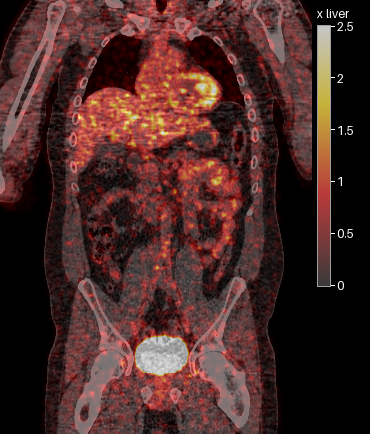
18F-FDG PET/CT, coronal reformat; fused image.
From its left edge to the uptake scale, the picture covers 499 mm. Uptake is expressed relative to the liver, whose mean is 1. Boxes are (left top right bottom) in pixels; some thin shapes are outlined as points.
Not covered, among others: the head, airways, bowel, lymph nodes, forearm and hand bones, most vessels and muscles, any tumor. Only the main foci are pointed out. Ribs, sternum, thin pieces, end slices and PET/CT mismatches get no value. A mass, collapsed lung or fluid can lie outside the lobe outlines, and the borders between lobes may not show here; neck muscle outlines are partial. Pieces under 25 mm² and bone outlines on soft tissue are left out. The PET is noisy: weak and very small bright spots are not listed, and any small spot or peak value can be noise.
The plane lies in the middle of the trunk.
On this slice:
Urinary bladder: (141 352 178 368); peak above 2.5 times the liver's mean, the top of the scale
Gallbladder: (94 141 125 160); mean uptake 0.2 times the liver's
Liver: (75 89 207 172); here 1.0 times the whole liver's mean
Right lower lobe: (82 98 85 102)
Right middle lobe: (84 67 137 97); mean uptake 0.2 times the liver's
Left upper lobe: (187 38 243 106); mean uptake 0.2 times the liver's
Right upper lobe: (93 37 139 69); mean uptake 0.2 times the liver's
Pancreas: (135 163 157 203) and (168 150 197 165); mean uptake 0.4 times the liver's
Stomach: (187 125 219 153); mean uptake 0.4 times the liver's
Left thyroid lobe: (161 0 176 17); mean uptake 0.8 times the liver's
Right thyroid lobe: (144 0 160 17); mean uptake 0.6 times the liver's
Myocardium: outline 190,70 205,72 213,76 217,82 219,88 217,102 204,112 178,112 171,105 169,89 177,102 186,108 205,106 213,96 212,85 206,78 201,75 191,75 190,77 180,75 182,72 189,72; mean uptake 1.4 times the liver's
Right atrium: (135 66 168 106); mean uptake 0.9 times the liver's
Left ventricle: (169 76 212 107); mean uptake 1.1 times the liver's
Aorta: (151 41 177 86) and (160 207 170 254); mean uptake 0.8 times the liver's
Left iliac artery: outline 168,257 170,260 172,279 180,305 176,303 171,283 169,282 165,261
Right iliac artery: outline 155,283 156,283 156,286 155,286 154,287 154,291 153,292 153,297 152,298 152,300 150,302 150,303 149,304 148,307 146,309 146,310 143,311 142,312 142,313 141,313 140,314 140,316 138,316 138,314 139,313 139,311 140,310 140,308 141,307 141,306 142,306 143,305 143,302 145,300 145,298 146,298 148,295 150,295 151,294 151,293 152,293 153,292 153,290 154,289 154,287 155,286
Right common iliac artery: (155 258 163 279)
Left iliac vein: outline 161,267 162,272 170,283 174,298 167,294 157,282 161,273 and (183 317 190 333)
Right iliac vein: (147 265 156 295) and (133 318 140 335)
Portal and splenic vein: (151 166 157 173) and (172 163 178 169) and (131 132 137 135)
Pulmonary artery: (167 48 182 65); mean uptake 0.8 times the liver's
Left gluteus medius: (235 292 253 360); mean uptake 0.3 times the liver's
Right gluteus medius: (65 293 85 363); mean uptake 0.3 times the liver's
Left gluteus minimus: (224 311 240 361); mean uptake 0.3 times the liver's
Right gluteus minimus: (85 304 97 351); mean uptake 0.2 times the liver's
Left iliopsoas: (177 248 228 336); mean uptake 0.2 times the liver's
Right iliopsoas: (94 251 146 338); mean uptake 0.2 times the liver's
Left ilium and acetabulum: outline 233,277 240,277 245,283 245,288 229,309 224,323 220,341 225,351 221,354 206,354 201,360 196,360 194,376 190,373 190,367 188,366 190,352 197,340 218,317 225,304; mean uptake 0.4 times the liver's
Left pubic bone: (169 387 180 404); mean uptake 0.6 times the liver's
Right ilium and acetabulum: outline 85,277 90,280 93,286 97,303 104,316 120,336 126,340 126,344 132,353 132,367 128,374 124,373 127,370 125,361 115,354 102,354 102,350 99,349 101,336 96,315 77,288 77,284; mean uptake 0.3 times the liver's
Right pubic bone: (141 386 151 402); mean uptake 0.4 times the liver's
Left clavicle: (174 18 189 34) and (208 0 221 6); mean uptake 0.4 times the liver's
Right clavicle: (127 13 148 31) and (105 0 122 8); mean uptake 0.3 times the liver's
Left femur: (198 352 248 427); mean uptake 0.2 times the liver's
Right femur: (74 350 123 433); mean uptake 0.2 times the liver's
Left humerus: (253 0 284 64); mean uptake 0.2 times the liver's
Right humerus: outline 57,0 62,0 65,6 54,34 50,53 14,134 3,151 2,138 7,117 26,74 27,67 43,37 48,21 49,4 and (0 169 4 194); mean uptake 0.2 times the liver's
Left scapula: (242 0 250 9)
Right scapula: (74 6 78 11)
Right ribs: (121 25 133 36) and (101 38 109 46) and (89 59 95 68) and (80 76 87 87) and (74 95 81 106) and (72 113 79 124) and (69 133 75 146) and (70 161 76 172) and (71 183 78 190)
Left ribs: (188 28 201 40) and (213 37 221 44) and (227 54 235 64) and (236 75 243 86) and (244 95 250 105) and (247 108 254 121) and (251 129 258 141) and (251 155 256 168) and (251 183 257 193) and (247 208 252 215)
Increased uptake in or close to the urinary bladder lies at (135 336 187 374); peak above 2.5 times the liver's mean, the top of the scale. The bladder's uptake reaches beyond its CT outline.